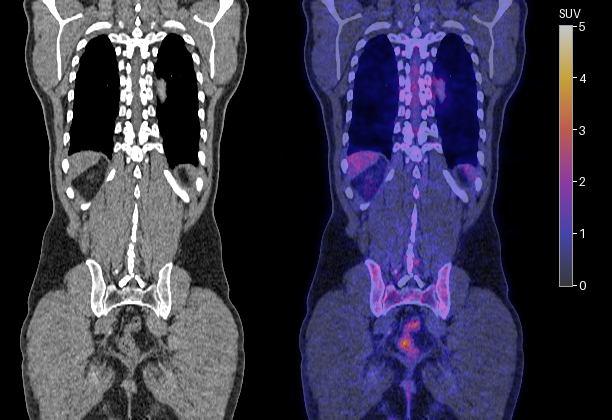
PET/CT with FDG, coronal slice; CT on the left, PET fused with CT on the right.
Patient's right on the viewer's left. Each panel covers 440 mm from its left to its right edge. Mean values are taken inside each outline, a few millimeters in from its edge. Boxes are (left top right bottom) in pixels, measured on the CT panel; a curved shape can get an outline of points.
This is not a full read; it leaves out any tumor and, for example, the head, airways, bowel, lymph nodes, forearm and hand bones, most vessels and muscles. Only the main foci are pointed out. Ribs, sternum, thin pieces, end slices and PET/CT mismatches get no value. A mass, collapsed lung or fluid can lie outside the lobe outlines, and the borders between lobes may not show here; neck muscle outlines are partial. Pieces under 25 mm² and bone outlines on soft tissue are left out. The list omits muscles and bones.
The plane lies in the back part of the trunk.
Anatomy and uptake:
Liver: (69 150 99 177); SUVmean about 1.7
Left lower lobe: (154 54 198 166); SUVmean about 0.6
Right lower lobe: (69 64 119 156); SUVmean about 0.6
Left upper lobe: (158 36 192 68); SUVmean about 0.5
Right upper lobe: (76 36 115 78); SUVmean about 0.6
Spleen: (187 165 194 175)
Aorta: (156 81 164 98)